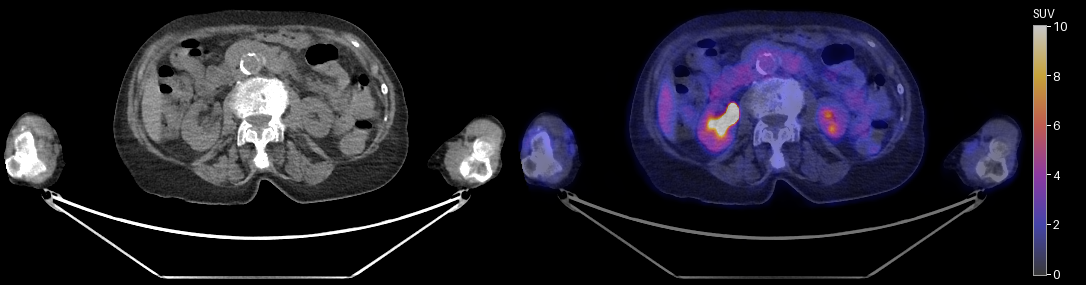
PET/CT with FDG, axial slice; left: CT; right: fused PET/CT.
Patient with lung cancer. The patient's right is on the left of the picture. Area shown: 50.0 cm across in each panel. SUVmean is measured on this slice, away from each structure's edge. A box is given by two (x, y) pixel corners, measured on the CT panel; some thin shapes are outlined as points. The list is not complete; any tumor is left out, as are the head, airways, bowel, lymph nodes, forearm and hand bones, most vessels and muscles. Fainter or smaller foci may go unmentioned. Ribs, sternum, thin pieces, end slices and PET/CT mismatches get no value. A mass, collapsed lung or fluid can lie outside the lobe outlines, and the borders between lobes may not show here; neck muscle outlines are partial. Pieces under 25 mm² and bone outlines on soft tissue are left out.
Abdominal level.
Outlined structures:
- Left kidney: (303, 98)-(333, 137); SUVmean 3.7
- Right kidney: (181, 101)-(219, 151); SUVmean 5.2
- Liver: (141, 72)-(162, 140); SUVmean 3.0
- Stomach: (280, 32)-(310, 48); SUVmean 1.4
- Aorta: (240, 53)-(262, 74); SUVmean 2.9
- Left deep back muscles: (269, 138)-(327, 181); SUVmean 1.0
- Right deep back muscles: (199, 146)-(251, 183); SUVmean 0.9
- Left psoas: (289, 93)-(301, 124); SUVmean 0.9
- Right psoas: (223, 104)-(232, 131)
- Right humerus: (14, 129)-(44, 177); SUVmean 1.0
- Vertebrae (parts of two levels): (237, 78)-(285, 140) and (237, 121)-(249, 145) and (246, 128)-(273, 167); SUVmean 1.5
- Left rib: (382, 85)-(386, 93)
Increased uptake in or close to the left kidney lies at (308, 110)-(316, 120) and (312, 121)-(320, 133); brightest of these: peak SUV 7.1 in this picture. On PET there is increased uptake at (188, 102)-(223, 141), in or next to the right kidney (peak above SUV 10, the top of the scale).